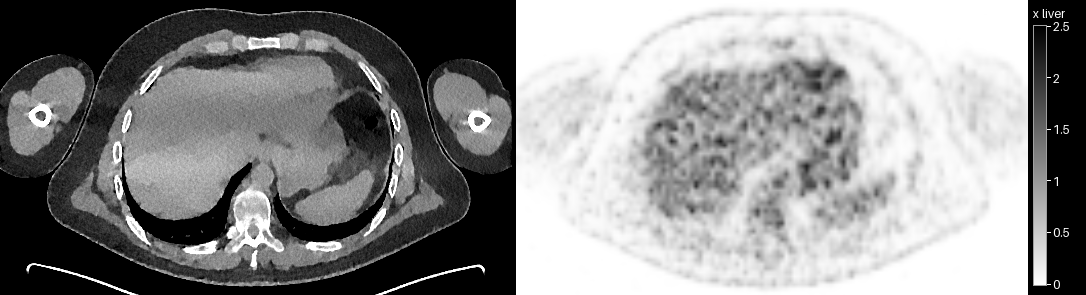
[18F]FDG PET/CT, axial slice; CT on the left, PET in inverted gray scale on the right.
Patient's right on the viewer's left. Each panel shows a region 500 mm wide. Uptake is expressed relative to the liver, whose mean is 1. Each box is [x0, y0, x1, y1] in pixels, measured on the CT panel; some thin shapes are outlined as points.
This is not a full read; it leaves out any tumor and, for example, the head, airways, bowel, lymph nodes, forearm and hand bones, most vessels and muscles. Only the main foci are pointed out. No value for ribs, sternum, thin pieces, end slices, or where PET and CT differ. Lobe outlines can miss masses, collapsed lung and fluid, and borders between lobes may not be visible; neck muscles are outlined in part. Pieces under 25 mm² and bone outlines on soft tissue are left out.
Lower chest and upper abdomen.
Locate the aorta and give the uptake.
At [250, 164, 274, 187]; mean uptake 1.0 times the liver's.
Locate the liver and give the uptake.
At [124, 67, 315, 219]; mean uptake on this slice 1.1 times the whole liver's mean.
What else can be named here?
Right ventricle: [283, 59, 327, 85]; mean uptake 1.4 times the liver's
Sternum: [247, 38, 279, 48]
Stomach: [275, 116, 347, 195]; mean uptake 1.2 times the liver's; in or next to it: peak uptake 2.2 times the liver's mean
Spleen: [295, 170, 375, 224]; mean uptake 0.9 times the liver's
Left humerus: [468, 110, 490, 132]; mean uptake 0.1 times the liver's
Inferior vena cava: [232, 151, 244, 163]
Right deep back muscles: [203, 248, 250, 267]; mean uptake 0.4 times the liver's
Right lower lobe: outline 247,165 248,172 241,177 229,199 225,224 214,238 205,242 184,244 158,238 136,221 127,204 123,181 129,198 150,217 169,222 198,219 221,201 233,176; mean uptake 0.4 times the liver's
Left ribs: [358, 62, 380, 91] and [391, 109, 399, 130] and [395, 143, 402, 164] and [389, 175, 397, 196] and [365, 208, 385, 235] and [304, 242, 340, 250]
Left deep back muscles: [258, 245, 313, 267]; mean uptake 0.3 times the liver's
Vertebrae (parts of two levels): [226, 190, 283, 253] and [250, 253, 255, 267]; mean uptake 1.0 times the liver's
Right humerus: [29, 104, 51, 126]; mean uptake 0.2 times the liver's
Left lower lobe: outline 385,191 386,196 377,213 358,232 326,241 293,235 276,212 278,197 283,209 298,222 312,227 334,227 361,216; mean uptake 0.3 times the liver's
Right ribs: [140, 66, 162, 93] and [123, 109, 131, 131] and [114, 142, 120, 162] and [115, 175, 122, 198] and [126, 216, 148, 242] and [225, 226, 236, 238] and [183, 241, 218, 253]